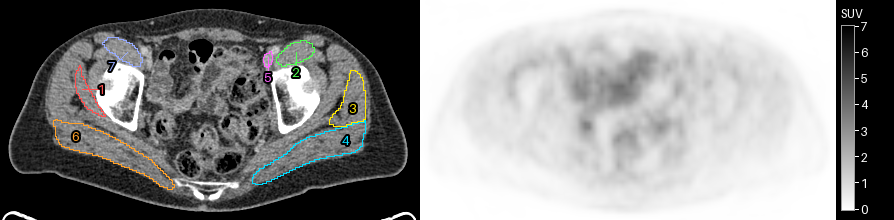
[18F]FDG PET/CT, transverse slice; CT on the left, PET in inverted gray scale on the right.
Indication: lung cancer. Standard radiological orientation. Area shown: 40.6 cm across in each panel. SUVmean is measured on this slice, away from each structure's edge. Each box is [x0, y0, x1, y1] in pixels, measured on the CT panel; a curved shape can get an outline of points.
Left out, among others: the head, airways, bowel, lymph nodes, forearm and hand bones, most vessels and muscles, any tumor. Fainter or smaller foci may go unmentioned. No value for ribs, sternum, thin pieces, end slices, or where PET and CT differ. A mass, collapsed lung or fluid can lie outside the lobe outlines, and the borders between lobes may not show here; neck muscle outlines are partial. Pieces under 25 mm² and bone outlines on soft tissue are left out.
The slice passes through the pelvis.
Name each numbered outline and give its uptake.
1: right gluteus minimus, SUVmean 1.1
2: left iliopsoas, SUVmean 1.1
3: left gluteus medius, SUVmean 0.9
4: left gluteus maximus, SUVmean 0.7
5: left external iliac or femoral vein
6: right gluteus maximus, SUVmean 0.7
7: right iliopsoas, SUVmean 1.1
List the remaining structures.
Left external iliac or femoral artery: [270, 45, 278, 53]
Right external iliac or femoral artery: [141, 47, 148, 53]
Right external iliac or femoral vein: [146, 54, 152, 69]
Right gluteus medius: [46, 62, 80, 122]; SUVmean 0.9
Left gluteus minimus: outline 336,63 343,68 339,93 325,116 306,124 326,93; SUVmean 1.0
Left ilium and acetabulum: [270, 67, 319, 133]; SUVmean 1.1
Right ilium and acetabulum: [96, 62, 143, 130]; SUVmean 0.9
Sacrum: [175, 179, 237, 198]